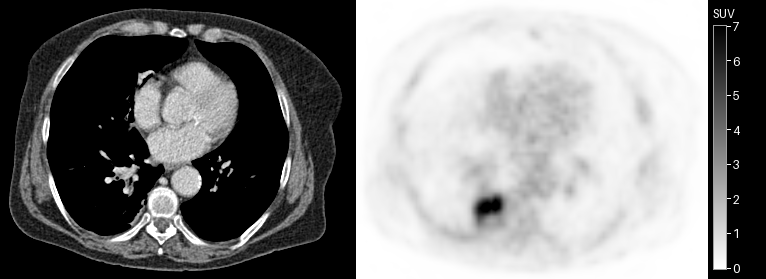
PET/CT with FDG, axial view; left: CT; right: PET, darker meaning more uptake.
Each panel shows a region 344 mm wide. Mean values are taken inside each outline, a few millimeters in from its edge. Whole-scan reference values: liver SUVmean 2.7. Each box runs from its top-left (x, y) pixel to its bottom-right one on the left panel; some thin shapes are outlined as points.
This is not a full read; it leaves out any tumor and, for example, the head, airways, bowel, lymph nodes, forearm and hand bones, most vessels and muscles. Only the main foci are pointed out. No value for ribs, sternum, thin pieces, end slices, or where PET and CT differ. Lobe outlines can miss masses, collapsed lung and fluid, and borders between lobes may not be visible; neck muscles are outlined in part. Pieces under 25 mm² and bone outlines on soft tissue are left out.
Thoracic level.
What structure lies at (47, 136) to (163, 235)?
Right lower lobe, SUVmean 0.7, well below the liver.
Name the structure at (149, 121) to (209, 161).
Left atrium, SUVmean 1.6, below the liver.
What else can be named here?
Myocardium: (192, 78) to (241, 140); SUVmean 1.4, below the liver
Right ribs: (53, 59) to (72, 87) and (42, 118) to (49, 144) and (50, 176) to (71, 224) and (112, 214) to (148, 241)
Vertebrae (parts of two levels): (150, 188) to (175, 204) and (147, 224) to (155, 229) and (167, 225) to (175, 231) and (147, 228) to (175, 243)
Left ribs: (278, 91) to (289, 126) and (279, 159) to (289, 187) and (232, 215) to (266, 249) and (174, 216) to (205, 244)
Left deep back muscles: (165, 239) to (204, 258); SUVmean 0.9
Right deep back muscles: (121, 236) to (155, 254); SUVmean 1.1
Sternum: (173, 30) to (182, 36)
Right middle lobe: (48, 61) to (142, 141); SUVmean 0.6, well below the liver
Aorta: (172, 167) to (201, 195) and (161, 95) to (186, 123); SUVmean 1.9, below the liver
Right atrium: (130, 79) to (160, 129); SUVmean 1.7, below the liver
Left lower lobe: (181, 144) to (285, 240); SUVmean 0.6, well below the liver
Left ventricle: (185, 95) to (229, 134)
Right ventricle: (169, 59) to (221, 94); SUVmean 1.2, below the liver
Left upper lobe: (196, 41) to (288, 154); SUVmean 0.4, well below the liver
Focal uptake in the chest, right of the midline, next to the right lower lobe, at (118, 194) to (147, 223): peak above SUV 7, the top of the scale.